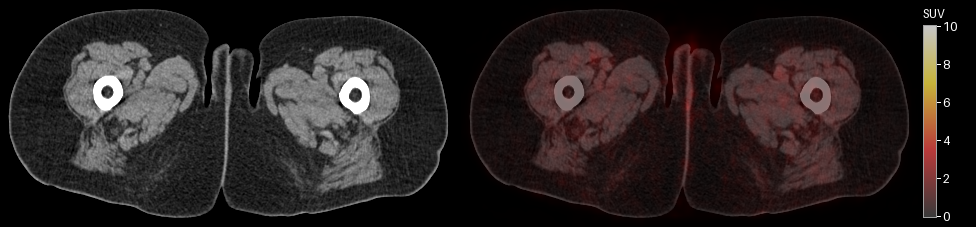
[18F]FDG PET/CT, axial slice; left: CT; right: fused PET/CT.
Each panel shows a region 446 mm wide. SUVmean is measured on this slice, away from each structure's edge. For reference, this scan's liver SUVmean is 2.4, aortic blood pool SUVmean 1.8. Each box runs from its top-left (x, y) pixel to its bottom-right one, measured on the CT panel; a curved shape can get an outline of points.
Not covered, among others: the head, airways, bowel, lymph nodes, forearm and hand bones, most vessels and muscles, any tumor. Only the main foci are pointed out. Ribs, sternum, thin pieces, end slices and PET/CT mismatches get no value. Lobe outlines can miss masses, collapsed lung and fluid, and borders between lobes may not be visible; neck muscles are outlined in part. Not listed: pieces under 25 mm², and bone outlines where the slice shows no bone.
Upper thighs.
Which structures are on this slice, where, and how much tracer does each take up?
Left gluteus maximus (327, 133) to (375, 184): SUVmean 0.8. Right gluteus maximus (85, 135) to (122, 169): SUVmean 0.8. Left femur (339, 77) to (369, 113): SUVmean 0.8. Right femur (93, 75) to (122, 110): SUVmean 0.6.